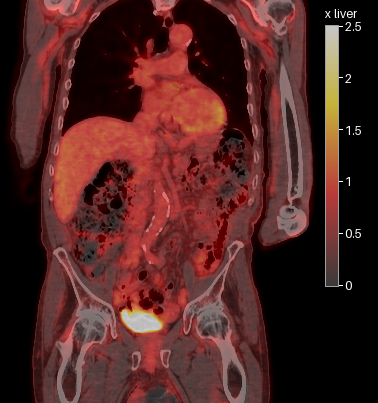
[18F]FDG PET/CT, coronal slice; PET fused with CT.
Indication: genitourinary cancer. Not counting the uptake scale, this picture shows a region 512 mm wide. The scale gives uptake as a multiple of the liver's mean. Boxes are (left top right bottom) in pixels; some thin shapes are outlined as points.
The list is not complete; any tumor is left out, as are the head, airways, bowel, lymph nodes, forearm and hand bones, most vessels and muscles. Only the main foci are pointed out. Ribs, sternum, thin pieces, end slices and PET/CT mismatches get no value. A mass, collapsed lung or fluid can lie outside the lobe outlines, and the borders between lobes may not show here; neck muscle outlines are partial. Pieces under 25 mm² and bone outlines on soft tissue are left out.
The plane lies in the middle of the trunk.
| Structure | Location | Uptake |
|---|---|---|
| urinary bladder | (121 315 167 333) | peak above 2.5 times the liver's mean, the top of the scale |
| liver | (54 117 156 223) and (177 141 191 148) | here 1.0 times the whole liver's mean |
| left lower lobe | (246 135 251 144) | - |
| right lower lobe | outline 72,86 79,86 84,91 90,92 108,107 117,111 125,111 127,113 139,104 137,113 132,117 131,121 121,121 110,116 93,116 69,126 62,134 63,120 68,110 69,94 | mean uptake 0.2 times the liver's |
| right middle lobe | (71 73 139 112) | mean uptake 0.2 times the liver's |
| left upper lobe | (172 0 251 134) | mean uptake 0.1 times the liver's |
| right upper lobe | (71 0 161 78) | mean uptake 0.1 times the liver's |
| pancreas | (174 157 187 173) | mean uptake 0.7 times the liver's |
| stomach | (195 139 217 160) | mean uptake 0.6 times the liver's |
| myocardium | outline 197,86 209,86 211,89 215,89 227,107 226,122 214,134 189,134 183,131 175,121 176,114 187,126 199,130 214,129 220,121 222,108 216,97 207,91 199,91 198,93 190,91 | mean uptake 0.9 times the liver's |
| left atrium | (171 91 187 112) and (157 82 171 97) | - |
| right atrium | (143 94 167 119) | mean uptake 0.9 times the liver's |
| left ventricle | (177 92 221 129) | mean uptake 1.0 times the liver's |
| aorta | (143 174 168 242) and (170 26 191 46) | mean uptake 0.9 times the liver's |
| left common iliac artery | (144 245 164 266) | mean uptake 0.8 times the liver's |
| left iliac artery | (181 287 186 294) | - |
| right iliac artery | (121 256 136 267) and (114 290 119 296) | - |
| left iliac vein | (178 293 186 305) | - |
| left common iliac vein | (138 251 141 255) | - |
| right iliac vein | (114 296 120 304) | - |
| right common iliac vein | (127 251 132 257) | - |
| inferior vena cava | (127 158 146 247) and (131 113 156 135) | mean uptake 0.9 times the liver's |
| portal and splenic vein | (114 154 126 157) | - |
| pulmonary artery | (143 53 186 74) | mean uptake 0.9 times the liver's |
| left gluteus medius | (235 256 255 321) | mean uptake 0.3 times the liver's |
| right gluteus medius | (43 271 61 336) | mean uptake 0.3 times the liver's |
| left gluteus minimus | (225 267 242 324) | mean uptake 0.3 times the liver's |
| right gluteus minimus | outline 60,265 68,277 73,292 73,305 62,324 61,330 56,333 56,324 60,320 65,301 | mean uptake 0.3 times the liver's |
| left iliopsoas | outline 225,256 227,256 226,264 215,279 211,280 200,294 193,298 188,298 185,281 183,280 183,267 185,264 190,265 197,277 202,277 205,274 213,273 220,266 | mean uptake 0.3 times the liver's |
| right iliopsoas | (72 264 116 301) | mean uptake 0.3 times the liver's |
| left ilium and acetabulum | outline 234,240 239,240 243,245 227,267 223,289 220,293 222,310 220,313 206,311 199,317 193,317 189,330 185,333 182,324 187,303 205,292 226,266 229,255 228,246 | mean uptake 0.3 times the liver's |
| left inferior pubic (ischiopubic) ramus | (160 349 170 367) | mean uptake 0.4 times the liver's |
| right ilium and acetabulum | outline 56,248 64,249 75,275 92,294 109,303 115,318 117,334 115,338 111,335 109,324 104,324 95,317 80,318 75,314 80,305 79,300 67,271 53,253 | mean uptake 0.3 times the liver's |
| right inferior pubic (ischiopubic) ramus | (131 352 139 370) | mean uptake 0.3 times the liver's |
| left femur | (195 309 245 402) | mean uptake 0.2 times the liver's |
| right femur | (56 314 106 402) | mean uptake 0.2 times the liver's |
| left humerus | (279 64 302 219) and (264 0 294 37) | mean uptake 0.2 times the liver's |
| right humerus | (44 0 64 9) | mean uptake 0.3 times the liver's |
| left scapula | (242 0 267 25) | mean uptake 0.5 times the liver's |
| right scapula | (58 0 79 15) | mean uptake 0.5 times the liver's |
| vertebra | (157 1 173 9) | mean uptake 0.6 times the liver's |
| right ribs | (89 12 99 21) and (74 38 79 47) and (68 59 73 68) and (65 79 70 88) and (63 97 67 109) and (59 116 62 128) and (54 142 58 154) and (50 164 52 175) and (49 191 51 200) | - |
| left ribs | (228 15 236 24) and (240 38 245 47) and (245 60 249 69) and (246 84 251 93) and (247 104 252 115) and (252 125 257 137) and (254 151 258 162) and (253 174 257 188) and (248 198 253 203) | - |